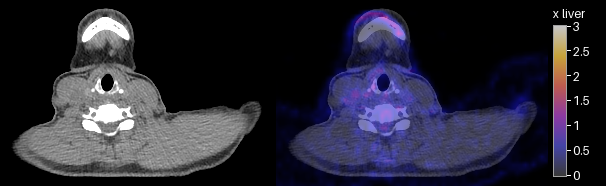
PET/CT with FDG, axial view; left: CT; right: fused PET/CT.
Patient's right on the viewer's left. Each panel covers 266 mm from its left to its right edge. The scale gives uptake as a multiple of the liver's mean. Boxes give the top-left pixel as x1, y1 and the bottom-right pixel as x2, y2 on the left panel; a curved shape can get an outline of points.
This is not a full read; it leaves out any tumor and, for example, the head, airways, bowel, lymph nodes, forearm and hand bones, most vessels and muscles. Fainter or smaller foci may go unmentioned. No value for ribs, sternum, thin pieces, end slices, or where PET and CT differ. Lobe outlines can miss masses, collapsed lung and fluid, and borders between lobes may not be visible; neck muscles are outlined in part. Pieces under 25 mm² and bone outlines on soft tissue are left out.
Level of the lower cervical spine.
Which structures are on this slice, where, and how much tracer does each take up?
| Structure | Location | Uptake |
|---|---|---|
| left deep back muscles (part) | x1=116 y1=135 x2=138 y2=157 | mean uptake 0.3 times the liver's |
| right deep back muscles (part) | x1=76 y1=135 x2=101 y2=156 | mean uptake 0.4 times the liver's |
| cervical vertebrae (parts of two levels) | x1=82 y1=104 x2=132 y2=120 and x1=82 y1=120 x2=94 y2=123 and x1=121 y1=120 x2=132 y2=125 and x1=84 y1=124 x2=100 y2=132 and x1=121 y1=124 x2=132 y2=129 | mean uptake 0.8 times the liver's |